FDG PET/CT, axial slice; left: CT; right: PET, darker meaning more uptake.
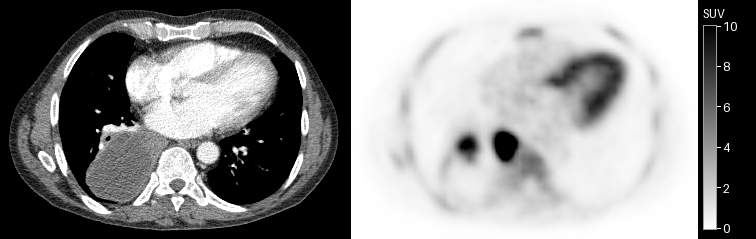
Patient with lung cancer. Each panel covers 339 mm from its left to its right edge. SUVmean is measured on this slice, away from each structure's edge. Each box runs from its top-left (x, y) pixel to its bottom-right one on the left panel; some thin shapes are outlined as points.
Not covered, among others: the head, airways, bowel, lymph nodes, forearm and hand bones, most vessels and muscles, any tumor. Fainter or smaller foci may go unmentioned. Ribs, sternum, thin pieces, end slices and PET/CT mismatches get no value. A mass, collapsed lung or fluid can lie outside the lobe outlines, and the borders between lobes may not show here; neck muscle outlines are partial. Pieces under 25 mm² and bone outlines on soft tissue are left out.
The slice passes through the chest.
Outlined structures:
- Left lower lobe: (208, 93) to (301, 203); SUVmean 0.5
- Right lower lobe: (59, 95) to (132, 200); SUVmean 0.5
- Right middle lobe: (62, 33) to (135, 108); SUVmean 0.5
- Left upper lobe: (276, 53) to (301, 100)
- Myocardium: outline (240, 53) (261, 53) (269, 58) (275, 67) (275, 83) (269, 97) (247, 122) (226, 126) (222, 118) (244, 109) (256, 96) (262, 82) (259, 67) (255, 63) (242, 63) (215, 85) (191, 80); SUVmean 6.7
- Left atrium: (146, 101) to (221, 137); SUVmean 1.8
- Right atrium: (125, 58) to (175, 105); SUVmean 1.6
- Left ventricle: (186, 63) to (261, 119); SUVmean 4.5
- Right ventricle: (157, 41) to (241, 82); SUVmean 2.0
- Aorta: (197, 141) to (218, 163); SUVmean 1.3
- Left deep back muscles: (182, 200) to (222, 220); SUVmean 1.2
- Right deep back muscles: (133, 200) to (172, 219); SUVmean 1.0
- Right scapula: (38, 151) to (55, 171)
- Sternum: (161, 25) to (195, 40)
- Vertebrae (parts of two levels): (157, 147) to (205, 205) and (171, 197) to (182, 209); no mean, as the focus overlaps it
- Right ribs: (63, 43) to (87, 77) and (51, 95) to (58, 126) and (56, 146) to (65, 176) and (134, 173) to (158, 205) and (83, 197) to (110, 213)
- Left ribs: (260, 26) to (276, 43) and (296, 63) to (305, 88) and (302, 112) to (307, 134) and (283, 155) to (301, 188) and outline (198, 177) (216, 197) (242, 209) (238, 211) (228, 210) (209, 202) (197, 183)
An area of increased uptake lies at the edge of the spine, covering (137, 133) to (198, 189); peak above SUV 10, the top of the scale. There is a focus of increased uptake in the chest, right of the midline, next to the right lower lobe (peak above SUV 10, the top of the scale), at (93, 129) to (130, 167). Focal uptake in the sternum, at (172, 30) to (186, 34): peak SUV 4.5 in this picture. A focus of increased uptake lies in the chest, near the midline, next to the spine, at (168, 178) to (179, 187); peak SUV 3.4 in this picture. At the edge of a vertebra, degenerative change or muscle can take up FDG; infection, inflammation or a tumor can look the same.